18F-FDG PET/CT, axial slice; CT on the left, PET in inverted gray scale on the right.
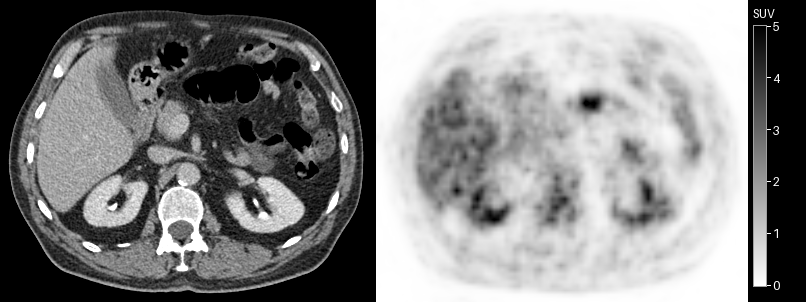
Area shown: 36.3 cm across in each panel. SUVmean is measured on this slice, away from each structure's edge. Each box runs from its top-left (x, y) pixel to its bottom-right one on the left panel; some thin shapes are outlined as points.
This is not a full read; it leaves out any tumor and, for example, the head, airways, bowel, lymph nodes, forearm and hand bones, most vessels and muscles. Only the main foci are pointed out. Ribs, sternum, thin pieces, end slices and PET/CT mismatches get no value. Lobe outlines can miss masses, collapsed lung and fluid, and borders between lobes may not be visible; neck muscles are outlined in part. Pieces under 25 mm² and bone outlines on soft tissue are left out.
The slice passes through the abdomen.
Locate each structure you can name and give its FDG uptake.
| Structure | Location | Uptake |
|---|---|---|
| gallbladder | (96, 62) to (135, 124) | SUVmean about 1.2, below the liver |
| left kidney | (225, 177) to (304, 232) | SUVmean about 2.5, similar to the liver |
| right kidney | (84, 176) to (147, 227) | SUVmean about 2.9, above the liver |
| liver | (37, 46) to (132, 212) | SUVmean about 2.5 outside the focus |
| pancreas | (156, 100) to (184, 139) | SUVmean about 1.4, below the liver |
| stomach | (150, 45) to (189, 82) | SUVmean about 0.4, well below the liver |
| aorta | (176, 162) to (200, 184) | SUVmean about 1.9, below the liver |
| inferior vena cava | (148, 145) to (172, 162) | SUVmean about 1.6, below the liver |
| portal and splenic vein | (171, 114) to (187, 133) | - |
| left deep back muscles | (193, 242) to (263, 276) | SUVmean about 0.8 |
| right deep back muscles | (105, 245) to (173, 275) | SUVmean about 1.0 |
| left psoas | (207, 211) to (216, 229) | - |
| right psoas | (145, 210) to (155, 232) | - |
| vertebrae (parts of two levels) | (157, 187) to (207, 253) and (166, 241) to (197, 252) and (177, 262) to (185, 270) | SUVmean about 2.7 |
| right ribs | (54, 65) to (61, 76) and (36, 102) to (44, 118) and (27, 143) to (33, 161) and (39, 200) to (50, 218) and (84, 242) to (99, 250) and (117, 243) to (129, 245) | - |
| left ribs | (331, 93) to (341, 110) and (342, 134) to (347, 152) and (327, 191) to (338, 212) and (284, 236) to (300, 247) | - |
Increased uptake in or close to the left kidney lies at (268, 188) to (273, 200); peak SUV 4.7 in this picture. On PET there is increased uptake at (98, 193) to (104, 202) and (106, 210) to (128, 221), in or next to the right kidney (brightest of these: peak over SUV 5, where the scale ends).
There is a focus of increased uptake over the liver (peak SUV 4.9 in this picture), at (78, 188) to (83, 193).
Further areas of uptake in the abdomen or pelvis: (206, 98) to (222, 108); peak over SUV 5, where the scale ends.